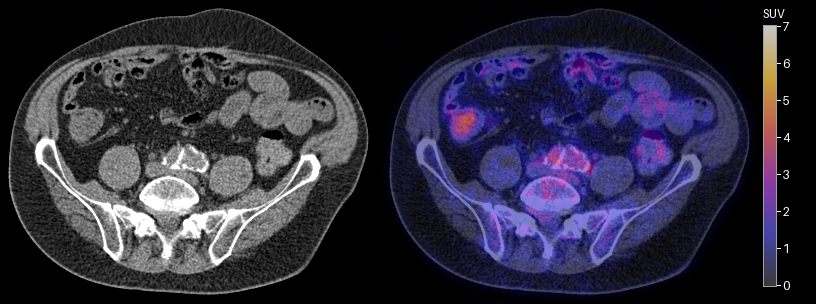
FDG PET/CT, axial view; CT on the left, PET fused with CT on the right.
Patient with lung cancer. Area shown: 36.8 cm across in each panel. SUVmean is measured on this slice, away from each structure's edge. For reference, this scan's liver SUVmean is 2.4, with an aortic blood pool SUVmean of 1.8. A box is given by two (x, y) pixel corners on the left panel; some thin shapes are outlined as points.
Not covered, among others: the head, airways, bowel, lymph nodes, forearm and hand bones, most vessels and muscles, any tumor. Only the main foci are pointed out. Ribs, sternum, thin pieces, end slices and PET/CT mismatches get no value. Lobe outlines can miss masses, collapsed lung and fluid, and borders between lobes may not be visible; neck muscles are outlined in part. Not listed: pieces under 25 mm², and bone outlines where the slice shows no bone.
Pelvic level.
[{"structure": "left common iliac artery", "location": "(176, 146)-(209, 173)", "uptake": "SUVmean 2.5, similar to the liver"}, {"structure": "right common iliac artery", "location": "(161, 149)-(180, 168)"}, {"structure": "left iliac vein", "location": "(162, 169)-(198, 185)"}, {"structure": "right common iliac vein", "location": "(144, 162)-(161, 178)"}, {"structure": "left deep back muscles", "location": "(175, 243)-(206, 273)", "uptake": "SUVmean 0.7"}, {"structure": "right deep back muscles", "location": "(127, 237)-(161, 270)", "uptake": "SUVmean 0.9"}, {"structure": "left gluteus medius", "location": "outline (305, 185) (311, 188) (309, 196) (291, 221) (261, 244) (252, 248) (239, 247) (248, 226)", "uptake": "SUVmean 0.8"}, {"structure": "right gluteus medius", "location": "outline (42, 171) (49, 172) (67, 195) (86, 209) (100, 234) (97, 241) (82, 235) (65, 218) (45, 185)", "uptake": "SUVmean 0.5"}, {"structure": "left psoas", "location": "(208, 157)-(250, 193)", "uptake": "SUVmean 1.0"}, {"structure": "left iliacus", "location": "outline (290, 169) (291, 175) (286, 184) (271, 198) (241, 207) (231, 205) (233, 200) (248, 192) (274, 185)", "uptake": "SUVmean 0.8"}, {"structure": "right psoas", "location": "(101, 146)-(138, 187)", "uptake": "SUVmean 1.0"}, {"structure": "right iliacus", "location": "(70, 176)-(112, 199)", "uptake": "SUVmean 0.8"}, {"structure": "left ilium", "location": "outline (307, 152) (317, 157) (320, 165) (317, 176) (251, 218) (238, 234) (229, 255) (217, 265) (213, 264) (208, 248) (225, 221) (228, 209) (255, 208) (277, 196) (295, 173) (302, 154)", "uptake": "SUVmean 1.4"}, {"structure": "right ilium", "location": "outline (44, 136) (52, 137) (58, 161) (70, 184) (88, 199) (109, 203) (123, 243) (118, 261) (105, 252) (101, 228) (90, 209) (36, 158) (36, 145)", "uptake": "SUVmean 1.2"}, {"structure": "sacrum", "location": "outline (115, 205) (147, 214) (155, 230) (170, 240) (184, 230) (184, 222) (190, 216) (189, 213) (179, 215) (179, 211) (189, 209) (190, 214) (201, 214) (223, 209) (226, 216) (210, 232) (201, 228) (197, 232) (188, 230) (179, 235) (170, 243) (167, 256) (157, 232) (135, 225) (125, 227) (113, 212)", "uptake": "SUVmean 1.5"}, {"structure": "vertebra", "location": "(139, 177)-(198, 210) and (139, 229)-(152, 235) and (184, 231)-(194, 238)", "uptake": "SUVmean 2.1"}]